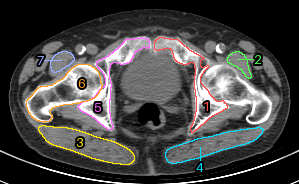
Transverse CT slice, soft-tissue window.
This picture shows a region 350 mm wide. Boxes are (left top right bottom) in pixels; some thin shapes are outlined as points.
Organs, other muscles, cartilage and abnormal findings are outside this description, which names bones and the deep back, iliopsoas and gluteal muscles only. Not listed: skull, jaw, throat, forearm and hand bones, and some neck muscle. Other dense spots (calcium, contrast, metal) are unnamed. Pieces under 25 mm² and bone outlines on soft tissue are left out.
The slice passes through the pelvis.
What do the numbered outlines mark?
1: left acetabulum, ischium and pubic bone
2: left iliopsoas
3: right gluteus maximus
4: left gluteus maximus
5: right acetabulum, ischium and pubic bone
6: right femur
7: right iliopsoas
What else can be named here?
Left femur: (202 64 271 123)